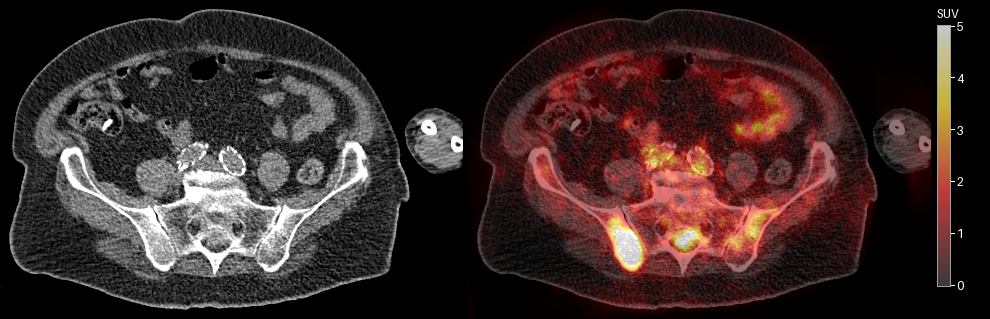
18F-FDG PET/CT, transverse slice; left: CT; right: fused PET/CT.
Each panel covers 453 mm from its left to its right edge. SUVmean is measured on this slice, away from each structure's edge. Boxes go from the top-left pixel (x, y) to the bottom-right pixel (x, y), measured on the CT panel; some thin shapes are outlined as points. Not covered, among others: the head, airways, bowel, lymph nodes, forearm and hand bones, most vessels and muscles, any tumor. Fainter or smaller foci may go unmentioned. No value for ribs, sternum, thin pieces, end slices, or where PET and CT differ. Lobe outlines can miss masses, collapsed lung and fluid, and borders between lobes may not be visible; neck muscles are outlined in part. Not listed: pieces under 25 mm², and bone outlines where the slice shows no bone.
Pelvic level.
On this slice:
- Left common iliac artery: (220, 147) to (246, 176); SUVmean 2.5
- Right iliac artery: (176, 143) to (206, 170); SUVmean 2.7
- Left iliac vein: (201, 157) to (222, 171)
- Right iliac vein: (172, 171) to (183, 185)
- Left deep back muscles: (223, 257) to (249, 274); SUVmean 0.5
- Right deep back muscles: (180, 255) to (208, 276); SUVmean 0.9
- Left gluteus maximus: (290, 243) to (316, 265); SUVmean 0.3
- Right gluteus maximus: (93, 238) to (148, 276); SUVmean 0.4
- Left gluteus medius: outline (358, 181) (363, 183) (359, 200) (317, 236) (306, 242) (297, 242) (298, 232) (306, 221); SUVmean 1.1
- Right gluteus medius: outline (61, 186) (72, 187) (131, 224) (139, 234) (140, 242) (132, 243) (113, 236) (67, 211) (59, 200); SUVmean 0.7
- Left psoas: (256, 154) to (288, 188); SUVmean 0.8
- Left iliacus: outline (338, 155) (340, 171) (332, 188) (319, 199) (303, 205) (295, 206) (287, 202) (290, 195) (322, 186); SUVmean 1.1
- Right iliopsoas: (99, 160) to (174, 205); SUVmean 0.9
- Left ilium: outline (350, 140) (362, 147) (365, 179) (333, 194) (304, 217) (289, 241) (286, 259) (274, 271) (264, 270) (256, 260) (258, 249) (283, 207) (305, 209) (322, 200) (337, 183) (344, 143); SUVmean 1.9
- Right ilium: outline (72, 146) (80, 147) (86, 173) (107, 197) (127, 207) (151, 207) (172, 246) (174, 262) (168, 270) (153, 265) (140, 232) (125, 214) (70, 183) (61, 154) (66, 147); SUVmean 1.6 away from the focus
- Sacrum: (155, 186) to (280, 273); SUVmean 1.5 outside the focus
- Vertebra: (196, 171) to (229, 180)
There is a focus of increased uptake in the right ilium (peak above SUV 5, the top of the scale), at (144, 225) to (172, 266). There is a focus of increased uptake at the edge of the sacrum (peak above SUV 5, the top of the scale), at (207, 230) to (228, 248).